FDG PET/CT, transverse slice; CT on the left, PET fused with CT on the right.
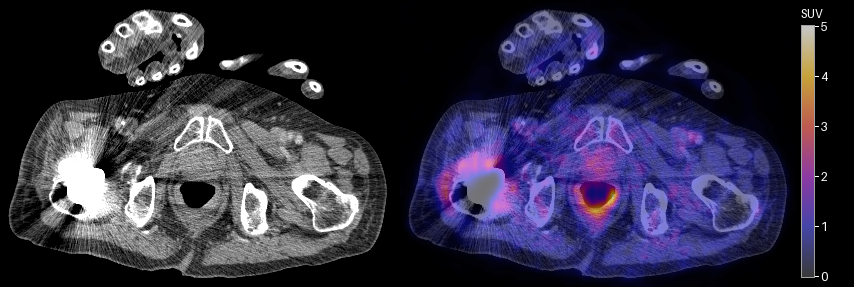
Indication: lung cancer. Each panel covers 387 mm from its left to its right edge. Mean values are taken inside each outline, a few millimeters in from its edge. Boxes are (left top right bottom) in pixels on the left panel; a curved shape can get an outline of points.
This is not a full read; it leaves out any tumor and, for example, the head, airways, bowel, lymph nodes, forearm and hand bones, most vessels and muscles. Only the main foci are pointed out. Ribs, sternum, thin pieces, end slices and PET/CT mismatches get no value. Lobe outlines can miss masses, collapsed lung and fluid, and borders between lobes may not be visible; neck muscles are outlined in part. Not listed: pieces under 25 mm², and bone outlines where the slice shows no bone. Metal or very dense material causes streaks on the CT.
Pelvis.
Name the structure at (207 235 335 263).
Left gluteus maximus, SUVmean 1.0.
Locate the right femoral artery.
At (116 118 123 126).
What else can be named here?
Right pubic bone: (175 115 203 151); SUVmean 1.3
Left femur: (291 174 357 231); SUVmean 0.6
Right hip bone: (124 176 154 226); SUVmean 1.2
Left ischium: (241 183 268 235); SUVmean 1.1
Right iliopsoas: (85 127 104 145); SUVmean 1.0
Right gluteus maximus: (65 224 174 257); SUVmean 1.0
Right femur: (52 161 104 219) and (53 201 68 213); SUVmean 0.6
Left iliopsoas: (302 144 328 171); SUVmean 0.9
Left pubic bone: (205 116 232 152); SUVmean 1.5